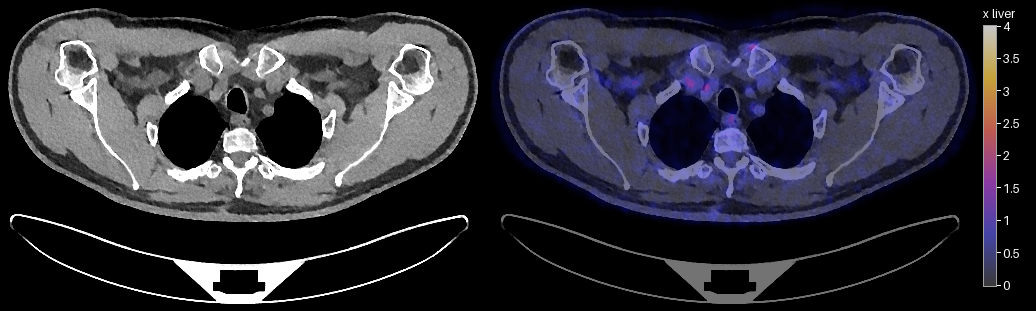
[18F]FDG PET/CT, axial view; CT on the left, PET fused with CT on the right.
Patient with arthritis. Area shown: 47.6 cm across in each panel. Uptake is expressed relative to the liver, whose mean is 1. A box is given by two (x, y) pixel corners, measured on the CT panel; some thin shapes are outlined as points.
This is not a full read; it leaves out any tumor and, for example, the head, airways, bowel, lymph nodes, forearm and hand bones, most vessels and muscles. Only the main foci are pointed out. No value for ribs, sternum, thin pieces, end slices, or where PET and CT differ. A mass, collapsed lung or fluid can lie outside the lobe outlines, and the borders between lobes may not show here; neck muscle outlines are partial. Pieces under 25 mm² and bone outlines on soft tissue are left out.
Lower neck and top of the chest.
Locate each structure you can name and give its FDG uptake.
[{"structure": "left upper lobe", "location": "(256, 92)-(323, 168)", "uptake": "mean uptake 0.1 times the liver's"}, {"structure": "right upper lobe", "location": "(158, 94)-(226, 168)", "uptake": "mean uptake 0.2 times the liver's"}, {"structure": "left deep back muscles", "location": "(244, 172)-(274, 196)", "uptake": "mean uptake 0.4 times the liver's"}, {"structure": "right deep back muscles", "location": "(204, 172)-(234, 194)", "uptake": "mean uptake 0.4 times the liver's"}, {"structure": "left clavicle", "location": "(256, 46)-(284, 76)", "uptake": "mean uptake 0.6 times the liver's"}, {"structure": "right clavicle", "location": "(198, 45)-(221, 73)", "uptake": "mean uptake 0.6 times the liver's"}, {"structure": "left humerus", "location": "(391, 43)-(433, 93)", "uptake": "mean uptake 0.2 times the liver's"}, {"structure": "right humerus", "location": "(56, 40)-(95, 88)", "uptake": "mean uptake 0.2 times the liver's"}, {"structure": "left scapula", "location": "outline (391, 82) (410, 92) (412, 102) (390, 120) (380, 144) (360, 164) (351, 167) (338, 185) (338, 175) (358, 162) (381, 138)", "uptake": "mean uptake 0.5 times the liver's"}, {"structure": "right scapula", "location": "outline (92, 77) (95, 79) (100, 136) (128, 166) (137, 188) (132, 187) (132, 177) (127, 169) (98, 138) (92, 115) (70, 96) (73, 88)", "uptake": "mean uptake 0.5 times the liver's"}, {"structure": "sternum", "location": "(241, 53)-(255, 64)"}, {"structure": "vertebrae (parts of two levels)", "location": "(222, 129)-(257, 153) and (224, 157)-(232, 165) and (247, 157)-(272, 179) and (207, 165)-(221, 177) and (235, 172)-(243, 196)", "uptake": "mean uptake 0.7 times the liver's"}, {"structure": "right ribs", "location": "(164, 78)-(190, 102) and (146, 121)-(156, 143) and (166, 162)-(211, 180)"}, {"structure": "left ribs", "location": "(286, 77)-(311, 99) and (323, 109)-(336, 136) and outline (259, 156) (288, 169) (313, 167) (321, 161) (325, 161) (325, 165) (313, 177) (292, 179) (276, 174)"}]